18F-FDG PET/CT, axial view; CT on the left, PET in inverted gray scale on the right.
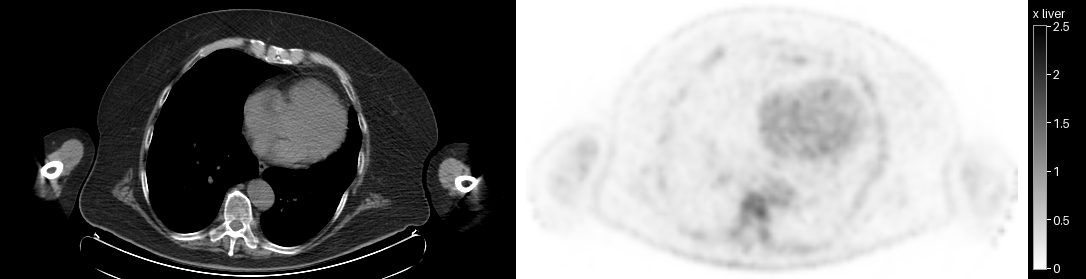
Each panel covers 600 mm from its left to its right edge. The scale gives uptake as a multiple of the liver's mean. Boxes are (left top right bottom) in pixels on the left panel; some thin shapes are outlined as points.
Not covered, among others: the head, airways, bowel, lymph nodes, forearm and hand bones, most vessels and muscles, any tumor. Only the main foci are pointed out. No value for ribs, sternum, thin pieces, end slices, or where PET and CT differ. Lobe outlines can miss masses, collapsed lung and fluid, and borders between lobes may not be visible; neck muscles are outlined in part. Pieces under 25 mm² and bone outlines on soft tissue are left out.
The slice passes through the chest.
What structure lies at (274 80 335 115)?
Right ventricle, mean uptake 0.6 times the liver's.
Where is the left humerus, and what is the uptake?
At (455 175 476 191); mean uptake 0.2 times the liver's.
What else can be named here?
Vertebrae (parts of two levels): (210 191 256 247) and (229 237 235 253); mean uptake 1.1 times the liver's
Right atrium: (242 86 277 146); mean uptake 0.7 times the liver's
Right ribs: (159 88 169 106) and (145 128 152 148) and (142 172 148 202) and (174 232 203 239)
Right lower lobe: (147 119 256 232); mean uptake 0.2 times the liver's
Left deep back muscles: (236 241 264 256)
Right deep back muscles: (203 238 228 250)
Left ventricle: (283 114 337 158); mean uptake 0.8 times the liver's
Right humerus: (41 160 62 178); mean uptake 0.3 times the liver's
Sternum: (264 48 289 63)
Left lower lobe: (261 149 357 246); mean uptake 0.2 times the liver's
Left atrium: (263 139 299 162); mean uptake 0.7 times the liver's
Myocardium: outline 333,104 343,111 346,118 342,141 325,158 311,164 302,163 301,159 319,152 333,140 338,119 334,114 326,113 307,123 299,123 293,116 319,105; mean uptake 0.6 times the liver's
Aorta: (247 179 274 210); mean uptake 0.8 times the liver's
Right middle lobe: (159 50 281 137); mean uptake 0.2 times the liver's
Left upper lobe: (342 108 360 151)
Left ribs: (358 116 365 132) and (357 153 363 173) and (333 193 347 220) and (263 243 296 253)